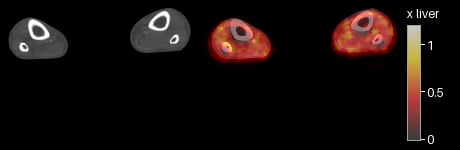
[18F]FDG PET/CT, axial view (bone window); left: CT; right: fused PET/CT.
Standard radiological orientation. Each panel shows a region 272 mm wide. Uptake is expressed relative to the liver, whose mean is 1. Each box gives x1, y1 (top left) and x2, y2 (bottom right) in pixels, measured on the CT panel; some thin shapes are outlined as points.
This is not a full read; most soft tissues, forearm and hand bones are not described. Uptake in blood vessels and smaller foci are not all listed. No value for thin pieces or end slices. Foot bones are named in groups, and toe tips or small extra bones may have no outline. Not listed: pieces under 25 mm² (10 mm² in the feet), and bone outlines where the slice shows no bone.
The slice passes through the lower legs.
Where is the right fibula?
At x1=19 y1=42 x2=28 y2=51.
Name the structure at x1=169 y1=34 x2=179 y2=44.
Left fibula.
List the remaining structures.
Right tibia: x1=27 y1=19 x2=49 y2=40; about 0.2 x liver
Left tibia: x1=148 y1=10 x2=170 y2=31; about 0.2 x liver